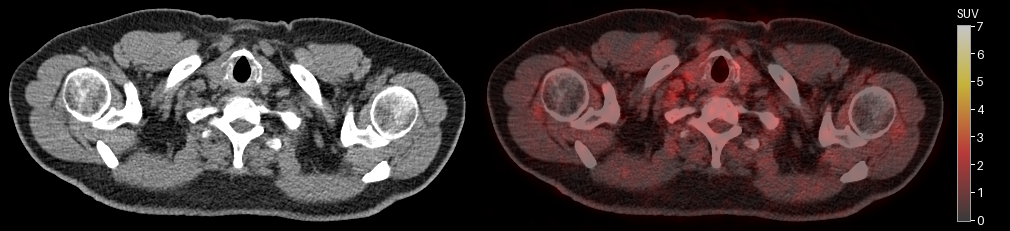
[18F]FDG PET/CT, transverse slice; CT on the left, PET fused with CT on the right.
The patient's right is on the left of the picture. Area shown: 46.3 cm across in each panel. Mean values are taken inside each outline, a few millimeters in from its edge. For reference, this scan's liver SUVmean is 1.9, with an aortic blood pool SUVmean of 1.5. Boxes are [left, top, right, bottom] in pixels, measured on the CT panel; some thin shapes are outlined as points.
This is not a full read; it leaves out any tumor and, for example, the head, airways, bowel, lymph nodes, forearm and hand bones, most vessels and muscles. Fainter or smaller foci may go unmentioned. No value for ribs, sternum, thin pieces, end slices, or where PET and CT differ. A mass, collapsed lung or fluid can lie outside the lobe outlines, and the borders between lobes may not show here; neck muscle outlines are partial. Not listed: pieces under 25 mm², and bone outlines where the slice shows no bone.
Lower neck and top of the chest.
Right thyroid lobe: [218, 79, 224, 85]. Left deep back muscles, [244, 141, 273, 170], SUVmean 0.8. Right deep back muscles, [203, 136, 231, 164], SUVmean 0.8. Left clavicle, [289, 63, 320, 102], SUVmean 0.8. The right clavicle is at [168, 54, 201, 86], SUVmean 0.7. Left humerus [370, 86, 417, 140]: SUVmean 0.5. The right humerus is at [63, 68, 110, 123], SUVmean 0.5. The left scapula is at [341, 115, 391, 148] and [363, 161, 389, 182], SUVmean 0.8. Right scapula, [90, 84, 141, 130] and [97, 140, 117, 168], SUVmean 0.8. Vertebrae (parts of two levels) outline 241,99 248,99 256,106 258,122 237,117 228,124 240,134 255,127 261,127 262,131 245,144 240,156 242,165 236,166 233,143 222,129 209,121 221,118 228,105 and [267, 139, 280, 147]: SUVmean 1.4. Right rib at [187, 108, 215, 121]. Left rib: [281, 113, 299, 127].